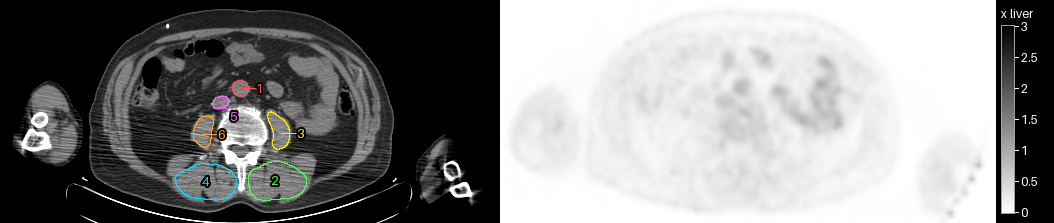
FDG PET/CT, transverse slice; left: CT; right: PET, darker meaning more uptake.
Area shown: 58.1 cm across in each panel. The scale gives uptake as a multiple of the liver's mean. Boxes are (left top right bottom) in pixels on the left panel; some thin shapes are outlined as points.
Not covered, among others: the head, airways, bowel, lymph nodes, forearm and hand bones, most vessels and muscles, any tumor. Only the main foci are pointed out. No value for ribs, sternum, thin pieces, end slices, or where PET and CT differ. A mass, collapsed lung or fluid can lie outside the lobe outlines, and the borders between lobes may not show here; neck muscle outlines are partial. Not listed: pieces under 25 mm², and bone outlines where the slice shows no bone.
Abdominal level.
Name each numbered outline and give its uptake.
1: aorta, mean uptake 0.8 times the liver's
2: left deep back muscles, mean uptake 0.3 times the liver's
3: left psoas, mean uptake 0.3 times the liver's
4: right deep back muscles, mean uptake 0.2 times the liver's
5: inferior vena cava
6: right psoas, mean uptake 0.3 times the liver's
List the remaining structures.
Vertebra: (218 113 266 190); mean uptake 0.5 times the liver's